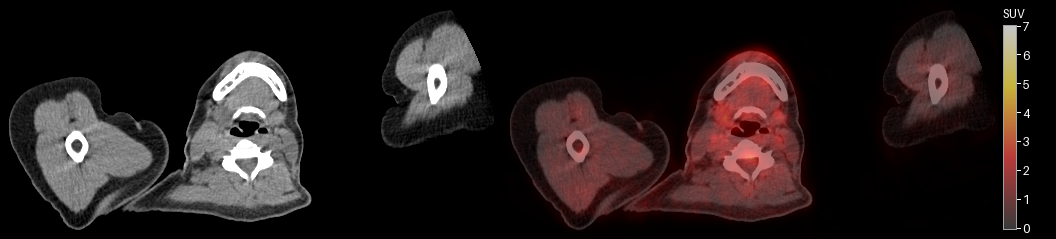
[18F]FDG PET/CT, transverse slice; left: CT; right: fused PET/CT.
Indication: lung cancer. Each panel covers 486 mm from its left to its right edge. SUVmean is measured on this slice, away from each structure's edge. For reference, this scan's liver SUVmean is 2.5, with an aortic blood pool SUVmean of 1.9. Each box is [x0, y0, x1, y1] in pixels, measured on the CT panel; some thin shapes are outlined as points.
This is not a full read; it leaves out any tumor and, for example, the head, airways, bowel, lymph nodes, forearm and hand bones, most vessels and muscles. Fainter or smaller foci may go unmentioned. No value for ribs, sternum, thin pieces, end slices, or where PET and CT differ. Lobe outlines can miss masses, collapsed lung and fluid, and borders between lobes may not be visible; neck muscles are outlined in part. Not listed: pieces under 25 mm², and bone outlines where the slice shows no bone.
Level of the middle cervical spine.
The left deep back muscles (part) are at [257, 180, 268, 193]. The right deep back muscles (part) are at [222, 182, 236, 195]. Left humerus, [428, 63, 446, 103], SUVmean 0.8. Right humerus, [66, 130, 87, 162], SUVmean 1.2. Cervical vertebrae (parts of two levels): [237, 140, 252, 147] and outline 254,145 262,154 270,151 268,156 272,161 259,169 253,178 251,174 259,162 256,155 236,156 233,160 247,178 223,166 223,157 232,156 234,148 248,151.